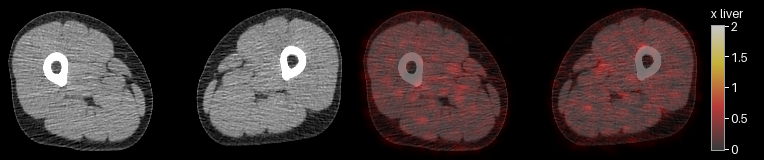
FDG PET/CT, axial slice; CT on the left, PET fused with CT on the right.
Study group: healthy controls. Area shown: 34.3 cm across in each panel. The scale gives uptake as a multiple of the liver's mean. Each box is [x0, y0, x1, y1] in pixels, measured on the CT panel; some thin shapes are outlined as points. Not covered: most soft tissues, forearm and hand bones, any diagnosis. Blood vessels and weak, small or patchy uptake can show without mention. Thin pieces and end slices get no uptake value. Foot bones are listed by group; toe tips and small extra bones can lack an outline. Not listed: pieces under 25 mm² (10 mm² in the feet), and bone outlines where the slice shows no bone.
Thighs.
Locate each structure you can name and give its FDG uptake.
On this slice:
Left femur: [280, 45, 305, 80]; mean uptake 0.1 times the liver's
Right femur: [43, 51, 68, 86]; mean uptake 0.1 times the liver's